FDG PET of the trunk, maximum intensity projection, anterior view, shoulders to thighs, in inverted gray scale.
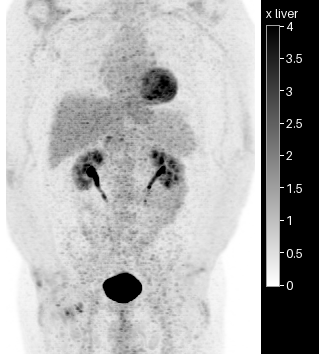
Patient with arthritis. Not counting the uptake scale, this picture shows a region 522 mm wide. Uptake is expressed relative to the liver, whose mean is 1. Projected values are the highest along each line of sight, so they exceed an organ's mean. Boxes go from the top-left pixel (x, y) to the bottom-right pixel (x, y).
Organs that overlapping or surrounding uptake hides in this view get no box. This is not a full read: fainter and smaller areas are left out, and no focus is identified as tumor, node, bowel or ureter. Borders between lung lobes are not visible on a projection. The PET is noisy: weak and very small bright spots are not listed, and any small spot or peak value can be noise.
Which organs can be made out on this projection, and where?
[{"structure": "heart", "location": "(101, 59) to (178, 106)", "uptake": "peak above the display maximum of 4 x liver"}, {"structure": "liver", "location": "(47, 94) to (143, 170)", "uptake": "around 1.5 on the scale as projected"}, {"structure": "spleen", "location": "(145, 103) to (197, 159)", "uptake": "around 1.2 on the scale as projected"}, {"structure": "left kidney", "location": "(145, 143) to (185, 193)", "uptake": "peak above the display maximum of 4 x liver"}, {"structure": "right kidney", "location": "(68, 141) to (108, 192)", "uptake": "peak above the display maximum of 4 x liver"}, {"structure": "bladder", "location": "(100, 270) to (142, 306)", "uptake": "peak above the display maximum of 4 x liver"}]
There is a focus of increased uptake in the chest, near the midline (up to 2.3 x liver), at (120, 55) to (129, 62). Focal uptake at the level of the lower neck or upper chest, 14 cm right of the midline, at (44, 0) to (60, 15): up to 1.9 x liver.